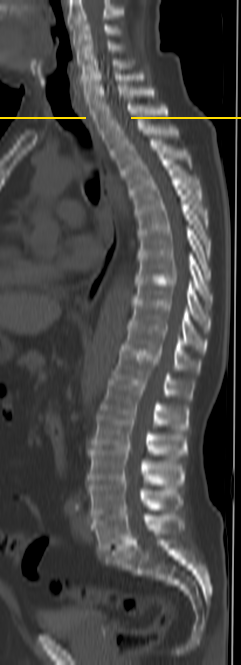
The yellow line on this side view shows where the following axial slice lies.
The slice is at T1.
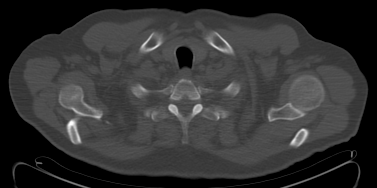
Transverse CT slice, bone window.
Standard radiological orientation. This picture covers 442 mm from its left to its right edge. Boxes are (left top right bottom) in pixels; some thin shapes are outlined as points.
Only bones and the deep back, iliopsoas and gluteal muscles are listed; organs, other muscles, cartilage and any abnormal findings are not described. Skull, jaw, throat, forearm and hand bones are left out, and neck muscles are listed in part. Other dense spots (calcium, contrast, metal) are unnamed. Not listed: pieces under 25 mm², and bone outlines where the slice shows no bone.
| Structure | Location |
|---|---|
| T1 | (170 80 199 100) and (169 108 178 112) |
| part of T2 | (193 104 218 120) and (152 108 166 120) and (169 104 176 109) |
| left rib 1 | (222 83 239 95) and (198 87 212 93) |
| left rib 2 | (216 107 226 117) |
| right rib 1 | (132 85 168 97) |
| right rib 2 | (145 110 150 116) |
| left clavicle | (207 32 234 55) |
| right clavicle | (139 33 162 54) |
| left humerus | (288 75 324 113) |
| right humerus | (60 83 81 91) |
| left scapula | (268 102 306 120) and (290 128 310 145) |
| right scapula | (59 86 102 143) |
| left paraspinal muscles | (190 118 214 145) |
| right paraspinal muscles | (157 117 178 141) |